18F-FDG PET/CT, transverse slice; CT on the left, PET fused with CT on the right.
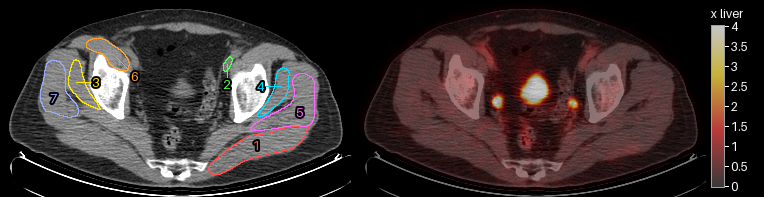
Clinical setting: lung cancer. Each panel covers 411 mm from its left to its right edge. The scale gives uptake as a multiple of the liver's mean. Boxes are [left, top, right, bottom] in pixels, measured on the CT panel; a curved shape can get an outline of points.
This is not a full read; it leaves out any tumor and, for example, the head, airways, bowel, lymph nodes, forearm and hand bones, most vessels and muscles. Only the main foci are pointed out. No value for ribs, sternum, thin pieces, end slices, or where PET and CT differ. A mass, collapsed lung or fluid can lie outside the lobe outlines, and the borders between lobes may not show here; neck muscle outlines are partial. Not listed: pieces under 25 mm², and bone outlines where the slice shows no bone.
Pelvic level.
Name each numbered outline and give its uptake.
1: left gluteus maximus, about 0.4 x liver
2: left external iliac or femoral vein
3: right gluteus minimus, about 0.4 x liver
4: left gluteus minimus, about 0.3 x liver
5: left gluteus medius, about 0.3 x liver
6: right iliopsoas muscle, about 0.5 x liver
7: right gluteus medius, about 0.4 x liver
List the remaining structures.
Bladder: [179, 90, 187, 93]
Left external iliac or femoral artery: [231, 49, 240, 58]
Right external iliac or femoral artery: [124, 48, 132, 55]
Right external iliac or femoral vein: [130, 54, 138, 68]
Right gluteus maximus: outline 45,112 82,121 108,132 127,144 139,156 147,168 146,172 137,174 110,158 66,143 49,123; about 0.4 x liver
Left iliopsoas muscle: [232, 45, 282, 71]; about 0.3 x liver
Left iliac bone and acetabulum: [231, 64, 268, 122]; about 0.5 x liver
Right iliac bone and acetabulum: [90, 55, 128, 119]; about 0.6 x liver
Sacrum: [147, 159, 206, 180]; about 0.4 x liver
Increased uptake in or close to the bladder lies at [165, 74, 193, 104]; peak above the display maximum of 4 x liver.
There is increased uptake outside the named organs at [137, 95, 147, 108] (peak above the display maximum of 4 x liver). Uptake is also increased at [214, 99, 222, 108] (peak above the display maximum of 4 x liver).